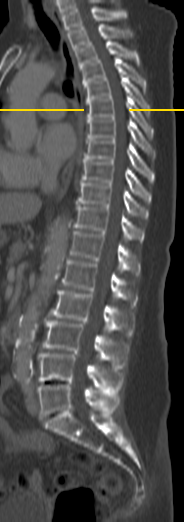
The yellow line on this side view shows where the following axial slice lies.
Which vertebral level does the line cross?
The line crosses the T6 vertebral body.
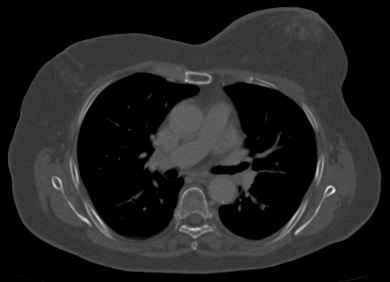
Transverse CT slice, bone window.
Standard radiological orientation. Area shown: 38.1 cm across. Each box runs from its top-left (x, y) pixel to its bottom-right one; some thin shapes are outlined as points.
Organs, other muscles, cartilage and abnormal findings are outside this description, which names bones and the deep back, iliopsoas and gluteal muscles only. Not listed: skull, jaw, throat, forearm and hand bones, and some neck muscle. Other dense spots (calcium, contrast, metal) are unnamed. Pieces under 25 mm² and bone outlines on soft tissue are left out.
Anatomy:
Part of T5: (190, 240) to (197, 249)
T6 vertebra: (178, 188) to (208, 218) and (180, 225) to (220, 238)
Left 3rd rib: (254, 78) to (276, 87)
Left 4th rib: (303, 105) to (317, 130)
Left 5th rib: (315, 156) to (323, 185)
Left 6th rib: (267, 200) to (306, 244)
Right 4th rib: (78, 86) to (105, 125)
Right 5th rib: (70, 159) to (78, 192)
Right 6th rib: (86, 203) to (114, 239)
Right 7th rib: (175, 213) to (179, 227)
Sternum: (183, 71) to (211, 83)
Left scapula: (296, 185) to (335, 233)
Right scapula: (52, 176) to (89, 223)
Left deep back muscles: (201, 234) to (226, 250)
Right deep back muscles: (164, 234) to (189, 249)